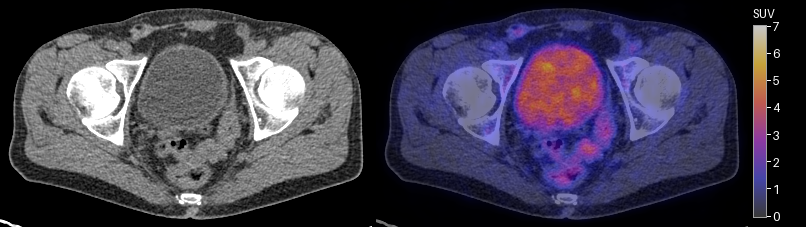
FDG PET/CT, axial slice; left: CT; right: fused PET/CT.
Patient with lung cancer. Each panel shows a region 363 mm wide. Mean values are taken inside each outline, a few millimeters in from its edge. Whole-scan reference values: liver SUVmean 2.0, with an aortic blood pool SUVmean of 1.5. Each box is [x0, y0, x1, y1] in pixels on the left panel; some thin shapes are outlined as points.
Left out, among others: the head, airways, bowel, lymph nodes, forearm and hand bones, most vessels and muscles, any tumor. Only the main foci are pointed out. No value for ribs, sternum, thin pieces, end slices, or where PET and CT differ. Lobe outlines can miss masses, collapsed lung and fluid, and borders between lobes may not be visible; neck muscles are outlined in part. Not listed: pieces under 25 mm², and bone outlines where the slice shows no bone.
Pelvis.
[{"structure": "urinary bladder", "location": "[138, 45, 228, 123]", "uptake": "peak SUV 5.4 in this picture"}, {"structure": "left external iliac or femoral artery", "location": "[256, 38, 265, 49]"}, {"structure": "right external iliac or femoral artery", "location": "[106, 40, 118, 49]"}, {"structure": "left external iliac or femoral vein", "location": "[243, 41, 256, 57]"}, {"structure": "right external iliac or femoral vein", "location": "[119, 41, 130, 56]"}, {"structure": "left gluteus maximus", "location": "[219, 130, 346, 200]", "uptake": "SUVmean about 0.6"}, {"structure": "right gluteus maximus", "location": "outline 33,135 62,135 92,144 158,184 165,194 164,202 145,199 92,174 37,162 28,150", "uptake": "SUVmean about 0.6"}, {"structure": "left gluteus medius", "location": "[311, 75, 349, 134]", "uptake": "SUVmean about 0.7"}, {"structure": "right gluteus medius", "location": "[22, 81, 53, 134]", "uptake": "SUVmean about 0.7"}, {"structure": "left gluteus minimus", "location": "outline 322,66 329,74 326,99 310,122 299,125 297,120 311,102", "uptake": "SUVmean about 0.7"}, {"structure": "right gluteus minimus", "location": "outline 48,94 56,108 62,114 75,120 78,126 57,122 46,113 43,101"}, {"structure": "left iliopsoas", "location": "[263, 37, 306, 60]", "uptake": "SUVmean about 0.7"}, {"structure": "right iliopsoas", "location": "[69, 41, 107, 60]", "uptake": "SUVmean about 0.8"}, {"structure": "left hip bone around the acetabulum", "location": "[230, 57, 296, 140]", "uptake": "SUVmean about 1.1"}, {"structure": "right hip bone around the acetabulum", "location": "[83, 57, 147, 145]", "uptake": "SUVmean about 1.2"}, {"structure": "coccyx or lowest sacrum", "location": "[179, 194, 201, 203]"}, {"structure": "left femur", "location": "[257, 64, 305, 110]", "uptake": "SUVmean about 0.6"}, {"structure": "right femur", "location": "[66, 66, 119, 119]", "uptake": "SUVmean about 0.6"}]
On PET there is increased uptake at [153, 92, 187, 112], [159, 60, 180, 93] and [183, 52, 211, 74], in or next to the urinary bladder (highest among them: peak SUV 5.4 in this picture).